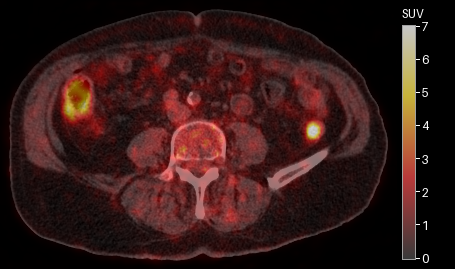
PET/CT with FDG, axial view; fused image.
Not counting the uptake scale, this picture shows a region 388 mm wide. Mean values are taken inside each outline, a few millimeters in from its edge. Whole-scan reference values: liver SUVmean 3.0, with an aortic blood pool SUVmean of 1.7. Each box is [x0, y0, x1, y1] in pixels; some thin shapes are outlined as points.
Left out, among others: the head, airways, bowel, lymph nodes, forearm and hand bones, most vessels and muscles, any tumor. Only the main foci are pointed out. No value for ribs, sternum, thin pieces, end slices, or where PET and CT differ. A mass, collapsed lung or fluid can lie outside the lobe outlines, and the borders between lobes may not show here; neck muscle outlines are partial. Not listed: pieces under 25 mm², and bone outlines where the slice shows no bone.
Level of the iliac crests.
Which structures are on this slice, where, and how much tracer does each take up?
On this slice:
- Left common iliac artery: [187, 91, 200, 106]
- Right common iliac artery: [164, 90, 177, 103]
- Left deep back muscles: [208, 181, 266, 230]; SUVmean 1.3
- Right deep back muscles: [124, 182, 194, 232]; SUVmean 1.1
- Left psoas: [233, 124, 264, 163]; SUVmean 1.2
- Right psoas: [132, 128, 164, 164]; SUVmean 1.3
- Left ilium: outline 324,148 328,148 328,153 317,164 283,186 270,190 269,179 275,173; SUVmean 1.0
- Vertebra: [159, 121, 224, 180] and outline 176,167 189,171 198,179 213,168 217,170 217,178 204,187 201,202 203,217 196,215 198,201 195,187 181,180; SUVmean 2.2
There is increased uptake outside the named organs at [307, 123, 318, 137], [77, 94, 88, 111] and [65, 101, 73, 116] (highest among them: peak above SUV 7, the top of the scale).